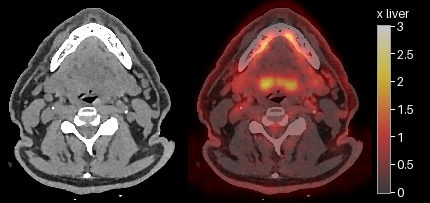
PET/CT with FDG, transverse slice; left: CT; right: fused PET/CT.
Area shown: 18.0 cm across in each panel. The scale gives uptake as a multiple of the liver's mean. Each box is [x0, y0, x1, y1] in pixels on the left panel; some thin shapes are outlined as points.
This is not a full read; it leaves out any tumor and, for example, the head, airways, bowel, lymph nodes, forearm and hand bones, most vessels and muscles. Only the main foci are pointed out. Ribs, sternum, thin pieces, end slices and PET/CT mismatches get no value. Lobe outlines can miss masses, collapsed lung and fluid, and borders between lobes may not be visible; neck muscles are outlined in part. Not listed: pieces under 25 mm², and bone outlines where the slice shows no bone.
Level of the middle cervical spine.
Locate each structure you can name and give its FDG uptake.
Cervical vertebrae (parts of two levels): [80, 108, 94, 113] and outline 97,114 102,122 113,122 114,130 97,139 92,156 85,153 85,145 76,136 63,132 62,125 73,121 74,116 91,121
Focal uptake at the level of the middle of the neck, near the midline, in front of the spine, at [71, 77, 108, 90]: up to 2.3 x liver. A focus of increased uptake lies at the level of the middle of the neck, over 4 cm in front of the spine, at [66, 38, 82, 55]; up to 1.8 x liver.